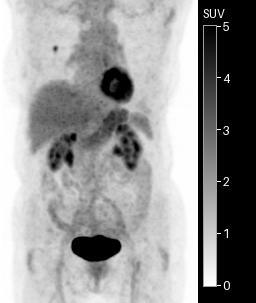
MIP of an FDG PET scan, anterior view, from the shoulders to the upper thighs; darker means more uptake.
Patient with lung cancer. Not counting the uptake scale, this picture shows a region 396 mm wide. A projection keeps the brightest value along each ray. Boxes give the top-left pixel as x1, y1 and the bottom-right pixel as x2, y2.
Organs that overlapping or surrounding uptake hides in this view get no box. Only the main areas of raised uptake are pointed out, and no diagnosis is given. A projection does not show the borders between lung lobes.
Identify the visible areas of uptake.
| Structure | Location | Uptake |
|---|---|---|
| heart | x1=71 y1=56 x2=134 y2=110 | peak above the display maximum of SUV 5 |
| liver | x1=28 y1=79 x2=114 y2=155 | around SUV 2.7 as projected |
| spleen | x1=118 y1=110 x2=154 y2=143 | around SUV 2.0 as projected |
| left kidney | x1=111 y1=121 x2=144 y2=174 | peak above the display maximum of SUV 5 |
| right kidney | x1=44 y1=127 x2=82 y2=173 | peak above the display maximum of SUV 5 |
| bladder | x1=70 y1=233 x2=121 y2=263 | peak above the display maximum of SUV 5 |